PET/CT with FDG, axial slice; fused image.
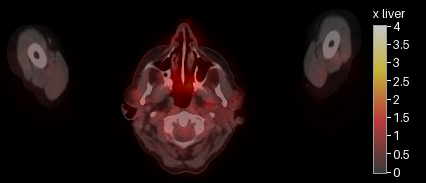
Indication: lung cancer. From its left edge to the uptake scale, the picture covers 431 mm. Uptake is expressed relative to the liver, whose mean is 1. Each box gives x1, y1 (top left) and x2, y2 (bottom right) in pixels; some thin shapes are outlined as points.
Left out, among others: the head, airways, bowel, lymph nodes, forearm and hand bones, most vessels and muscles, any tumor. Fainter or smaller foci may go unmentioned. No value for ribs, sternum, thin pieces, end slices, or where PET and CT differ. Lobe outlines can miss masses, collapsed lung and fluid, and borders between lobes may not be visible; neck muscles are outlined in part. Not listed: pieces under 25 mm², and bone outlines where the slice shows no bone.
Level of the upper cervical spine.
Structures:
Left humerus: x1=323 y1=31 x2=339 y2=56
Right humerus: x1=28 y1=43 x2=45 y2=67
Cervical vertebrae (parts of two levels): x1=163 y1=112 x2=203 y2=133 and x1=179 y1=118 x2=187 y2=126 and x1=171 y1=140 x2=193 y2=147
Focal uptake at the level of the upper neck, near the midline, in front of the spine, at x1=172 y1=75 x2=196 y2=90: up to 1.7 x liver.